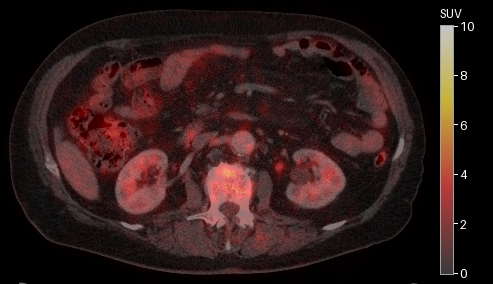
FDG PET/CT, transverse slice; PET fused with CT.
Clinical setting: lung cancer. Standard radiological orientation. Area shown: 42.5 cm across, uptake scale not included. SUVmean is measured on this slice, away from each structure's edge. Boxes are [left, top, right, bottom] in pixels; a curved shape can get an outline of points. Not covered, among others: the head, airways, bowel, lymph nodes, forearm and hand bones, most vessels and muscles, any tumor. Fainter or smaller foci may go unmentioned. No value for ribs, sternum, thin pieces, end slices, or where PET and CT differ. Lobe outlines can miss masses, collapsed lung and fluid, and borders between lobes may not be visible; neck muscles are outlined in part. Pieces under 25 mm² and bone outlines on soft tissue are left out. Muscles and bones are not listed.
Abdominal level.
[{"structure": "left kidney", "location": "[286, 149, 344, 207]", "uptake": "SUVmean 2.0"}, {"structure": "right kidney", "location": "[116, 149, 167, 213]", "uptake": "SUVmean 2.3"}, {"structure": "liver", "location": "[54, 128, 98, 199]", "uptake": "SUVmean 1.4"}, {"structure": "pancreas", "location": "[196, 103, 215, 114]"}, {"structure": "aorta", "location": "[231, 131, 255, 154]", "uptake": "SUVmean 1.8"}, {"structure": "inferior vena cava", "location": "[193, 132, 215, 148]"}]